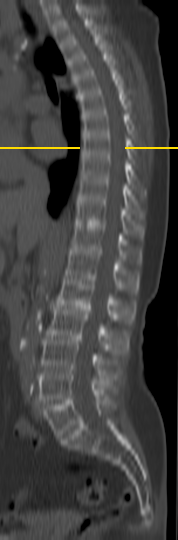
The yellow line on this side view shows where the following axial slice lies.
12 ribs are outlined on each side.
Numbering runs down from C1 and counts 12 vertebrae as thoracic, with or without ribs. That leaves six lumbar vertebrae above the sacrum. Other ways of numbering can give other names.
The line runs through the body of T8.
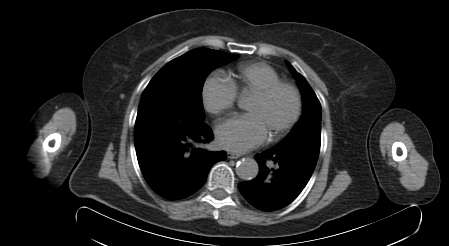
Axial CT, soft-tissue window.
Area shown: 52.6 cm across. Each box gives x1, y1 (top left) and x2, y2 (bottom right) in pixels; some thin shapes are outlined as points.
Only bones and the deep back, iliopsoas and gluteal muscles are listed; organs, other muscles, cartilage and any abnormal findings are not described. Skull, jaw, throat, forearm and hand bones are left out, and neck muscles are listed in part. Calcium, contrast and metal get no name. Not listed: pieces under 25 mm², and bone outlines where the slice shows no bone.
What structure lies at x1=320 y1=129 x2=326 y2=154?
Left 7th rib.
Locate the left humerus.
At x1=392 y1=142 x2=406 y2=160.
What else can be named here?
Right deep back muscles: x1=182 y1=204 x2=212 y2=216
Right 6th rib: x1=137 y1=71 x2=153 y2=92
Left 5th rib: x1=294 y1=63 x2=306 y2=77
T8 vertebra: x1=208 y1=165 x2=233 y2=192 and x1=199 y1=196 x2=234 y2=206
Right 7th rib: x1=129 y1=105 x2=137 y2=126
Right humerus: x1=43 y1=133 x2=61 y2=151
Left 6th rib: x1=316 y1=89 x2=325 y2=108
Right 5th rib: x1=167 y1=48 x2=186 y2=61
Left 8th rib: outline 314,172 316,172 315,178 302,200 293,209 280,215 302,192
Right 8th rib: x1=130 y1=141 x2=142 y2=183
Sternum: x1=227 y1=42 x2=256 y2=53
Part of T7: x1=213 y1=210 x2=217 y2=218
Left deep back muscles: x1=220 y1=207 x2=253 y2=222